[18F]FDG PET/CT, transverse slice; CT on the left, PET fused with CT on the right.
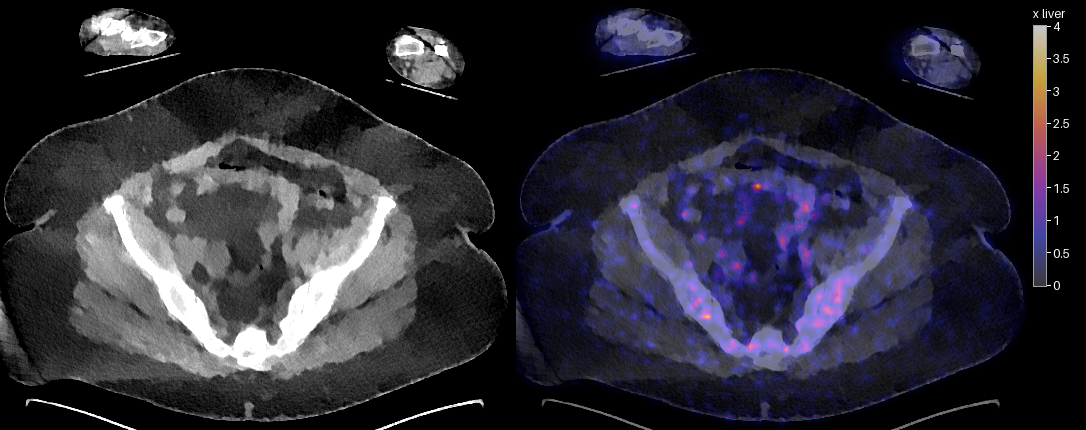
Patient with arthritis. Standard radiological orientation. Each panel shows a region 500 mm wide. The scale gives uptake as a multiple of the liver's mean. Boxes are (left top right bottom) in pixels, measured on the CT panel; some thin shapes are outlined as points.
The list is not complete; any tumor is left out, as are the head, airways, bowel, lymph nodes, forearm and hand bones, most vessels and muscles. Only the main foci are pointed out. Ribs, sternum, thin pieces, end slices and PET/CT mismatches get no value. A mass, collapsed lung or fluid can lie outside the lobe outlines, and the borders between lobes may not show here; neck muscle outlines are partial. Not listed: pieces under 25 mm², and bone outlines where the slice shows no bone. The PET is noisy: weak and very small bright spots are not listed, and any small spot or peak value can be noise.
The slice passes through the pelvis.
Outlined structures:
Left iliac artery: (283 239 290 249)
Right iliac artery: (194 238 205 248)
Left iliac vein: (283 249 296 263)
Right iliac vein: (198 249 205 261)
Left gluteus maximus: outline 406,282 410,282 414,290 410,314 396,331 368,348 319,365 308,368 295,365 294,356 298,350 349,316 376,304; mean uptake 0.2 times the liver's
Right gluteus maximus: outline 80,282 90,284 140,318 159,322 191,339 207,353 210,368 203,372 189,371 81,328 72,317 72,312 81,304 78,295; mean uptake 0.2 times the liver's
Left gluteus medius: (341 218 413 306); mean uptake 0.2 times the liver's
Right gluteus medius: outline 86,222 96,227 114,260 145,285 159,305 157,311 149,311 130,298 101,288 87,275 78,244 78,232; mean uptake 0.3 times the liver's
Left gluteus minimus: (372 242 382 257)
Right gluteus minimus: outline 101,213 110,219 123,248 148,278 112,254 98,221; mean uptake 0.2 times the liver's
Left iliopsoas: (295 209 374 271); mean uptake 0.3 times the liver's
Right iliopsoas: (127 213 200 272); mean uptake 0.3 times the liver's
Left ilium: outline 379,195 392,198 395,205 384,215 377,242 367,256 344,275 327,313 302,337 301,315 308,284 316,275 341,266 364,245 373,227; mean uptake 1.0 times the liver's
Right ilium: outline 113,195 123,198 120,201 123,217 143,253 156,266 180,278 191,291 200,314 200,333 193,333 170,313 153,278 130,256 112,212 103,204; mean uptake 0.8 times the liver's
Sacrum: outline 299,287 304,287 306,294 300,310 297,348 281,356 265,357 257,369 242,365 229,354 221,357 207,351 201,340 198,301 205,312 209,331 222,344 231,347 239,334 254,329 263,335 267,344 275,346 284,336 282,323 290,313 293,295; mean uptake 0.9 times the liver's